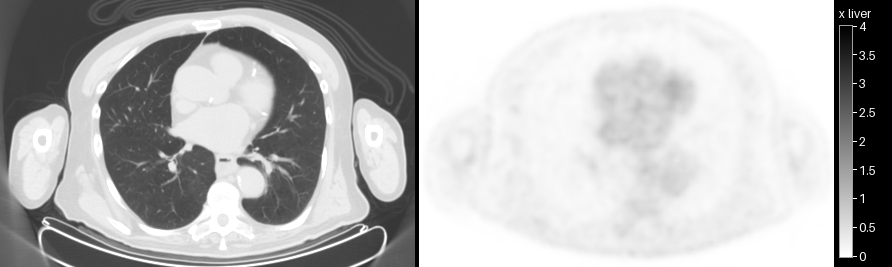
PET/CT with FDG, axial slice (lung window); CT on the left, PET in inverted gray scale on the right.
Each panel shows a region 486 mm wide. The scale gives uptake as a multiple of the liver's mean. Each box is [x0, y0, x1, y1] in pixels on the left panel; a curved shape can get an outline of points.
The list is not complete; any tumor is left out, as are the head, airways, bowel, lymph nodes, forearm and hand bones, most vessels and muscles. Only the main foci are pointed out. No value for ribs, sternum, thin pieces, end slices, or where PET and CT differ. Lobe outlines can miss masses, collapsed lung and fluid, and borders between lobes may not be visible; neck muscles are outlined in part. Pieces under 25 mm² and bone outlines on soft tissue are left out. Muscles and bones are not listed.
Chest.
Anatomy and uptake:
Left lower lobe: [236, 140, 321, 224]; mean uptake 0.2 times the liver's
Right lower lobe: [103, 137, 215, 229]; mean uptake 0.2 times the liver's
Right middle lobe: [99, 84, 175, 145]; mean uptake 0.1 times the liver's
Left upper lobe: [204, 26, 325, 152]; mean uptake 0.1 times the liver's
Right upper lobe: [110, 33, 205, 97]; mean uptake 0.1 times the liver's
Myocardium: [239, 78, 271, 111]
Left atrium: [185, 103, 247, 148]; mean uptake 0.7 times the liver's
Aorta: [175, 65, 218, 100] and [238, 166, 264, 196]; mean uptake 0.7 times the liver's
Junction of the right ventricular outflow tract and the main pulmonary artery: [212, 53, 242, 82]; mean uptake 0.6 times the liver's